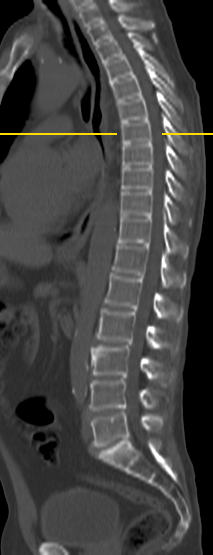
Sagittal CT along the spine; the yellow line, broken over the vertebra, marks the level of the next picture.
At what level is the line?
The line crosses the T7 vertebral body.
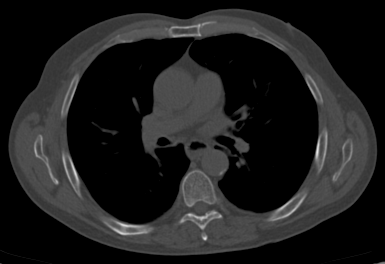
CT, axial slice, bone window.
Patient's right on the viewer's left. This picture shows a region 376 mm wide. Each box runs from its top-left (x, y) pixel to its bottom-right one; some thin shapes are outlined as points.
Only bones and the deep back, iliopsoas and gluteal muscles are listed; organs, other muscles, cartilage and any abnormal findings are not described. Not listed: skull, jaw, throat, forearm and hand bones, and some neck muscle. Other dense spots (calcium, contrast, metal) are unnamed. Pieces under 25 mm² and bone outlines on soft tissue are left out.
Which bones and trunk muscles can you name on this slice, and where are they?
| Structure | Location |
|---|---|
| part of T6 | (201, 233) to (206, 239) |
| T7 vertebra | (182, 169) to (215, 207) and (174, 211) to (221, 229) |
| left 4th rib | (260, 34) to (286, 50) |
| left 5th rib | (305, 74) to (323, 104) |
| left 6th rib | (314, 129) to (326, 173) |
| left 7th rib | outline (302, 193) (306, 195) (289, 215) (267, 221) (274, 211) |
| right 5th rib | (60, 74) to (78, 118) |
| right 6th rib | outline (62, 153) (69, 156) (75, 169) (81, 198) (68, 179) |
| right 7th rib | (104, 219) to (153, 235) |
| sternum | (168, 24) to (203, 37) |
| left scapula | (332, 139) to (352, 180) |
| right scapula | outline (39, 135) (42, 137) (43, 153) (48, 160) (52, 174) (57, 180) (56, 184) (51, 179) (45, 163) (34, 153) (34, 142) |
| left deep back muscles | (208, 222) to (249, 239) |
| right deep back muscles | (159, 223) to (198, 242) |